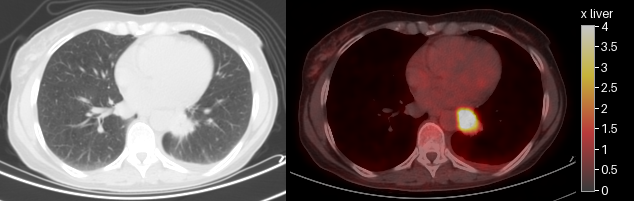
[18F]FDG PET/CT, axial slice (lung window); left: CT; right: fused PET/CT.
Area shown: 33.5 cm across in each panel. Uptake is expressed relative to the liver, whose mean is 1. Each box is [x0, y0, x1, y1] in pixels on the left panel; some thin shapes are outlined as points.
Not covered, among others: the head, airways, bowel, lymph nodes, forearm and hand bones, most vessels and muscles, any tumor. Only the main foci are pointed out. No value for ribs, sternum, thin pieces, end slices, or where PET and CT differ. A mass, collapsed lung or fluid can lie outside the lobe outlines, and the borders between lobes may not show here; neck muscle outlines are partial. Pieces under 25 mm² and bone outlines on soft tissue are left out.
Thoracic level.
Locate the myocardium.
Outline 189,45 200,46 207,51 211,70 202,90 190,101 178,103 177,100 196,85 202,74 200,55 189,52 173,68 154,72.
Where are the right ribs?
At [48, 35, 71, 54] and [31, 81, 38, 106] and [35, 124, 45, 150] and [106, 148, 128, 169] and [63, 165, 86, 176].
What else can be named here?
Left ventricle: [153, 52, 202, 99]; mean uptake 0.8 times the liver's
Left lower lobe: [162, 81, 252, 161]; mean uptake 0.3 times the liver's
Sternum: [135, 26, 147, 33]
Aorta: [150, 111, 165, 130]; mean uptake 0.8 times the liver's
Right atrium: [114, 53, 148, 88]; mean uptake 0.8 times the liver's
Right deep back muscles: [105, 166, 138, 182]; mean uptake 0.5 times the liver's
Right lower lobe: [37, 87, 136, 170]; mean uptake 0.3 times the liver's
Left upper lobe: outline 185,30 209,35 234,49 248,69 249,80 201,96 212,78 213,60 202,42 189,34 181,33; mean uptake 0.2 times the liver's
Left atrium: [126, 83, 176, 109]; mean uptake 0.8 times the liver's
Left deep back muscles: [146, 166, 180, 181]; mean uptake 0.5 times the liver's
Vertebrae (parts of two levels): [127, 123, 156, 163] and [135, 165, 148, 175]; mean uptake 1.1 times the liver's
Right ventricle: [135, 37, 188, 73]; mean uptake 0.7 times the liver's
Right middle lobe: [39, 29, 136, 92]; mean uptake 0.2 times the liver's
Left ribs: [200, 27, 218, 37] and [241, 52, 253, 71] and [252, 94, 258, 119] and outline 239,143 241,145 238,151 228,163 214,173 204,175 226,158 and [154, 149, 184, 171]
A focus of increased uptake lies in the chest, left of the midline, next to the left lower lobe and the aorta, at [166, 107, 190, 133]; peak above 4 times the liver's mean, the top of the scale.